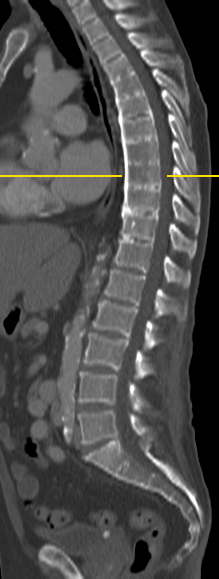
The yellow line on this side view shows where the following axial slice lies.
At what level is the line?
The line crosses the T9 vertebral body.
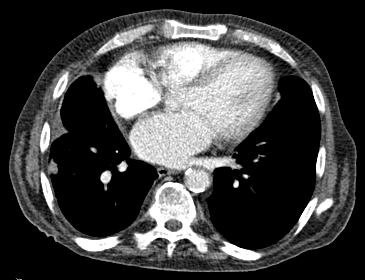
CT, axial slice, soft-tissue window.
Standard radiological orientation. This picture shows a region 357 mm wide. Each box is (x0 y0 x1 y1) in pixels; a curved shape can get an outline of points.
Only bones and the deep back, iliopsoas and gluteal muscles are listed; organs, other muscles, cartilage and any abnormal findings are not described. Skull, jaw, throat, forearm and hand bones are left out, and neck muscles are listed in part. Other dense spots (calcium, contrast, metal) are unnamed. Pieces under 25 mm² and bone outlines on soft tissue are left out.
Anatomy:
Part of T8: (169 243 174 253)
T9: (137 183 208 251)
Left rib 5: (272 45 294 62)
Left rib 6: (312 86 323 111)
Left rib 7: (317 148 323 176)
Left rib 8: (295 199 316 235)
Left rib 9: (221 242 259 259)
Right rib 5: (96 35 120 53)
Right rib 6: (53 75 66 99)
Right rib 7: (41 123 48 151)
Right rib 8: (41 174 52 211)
Right rib 9: (76 237 119 250)
Sternum: (173 23 217 39)
Left scapula: (316 199 331 213)
Left paraspinal muscles: (177 243 220 261)
Right paraspinal muscles: (123 242 165 259)